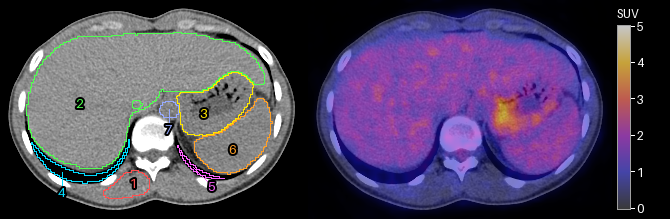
FDG PET/CT, axial view; CT on the left, PET fused with CT on the right.
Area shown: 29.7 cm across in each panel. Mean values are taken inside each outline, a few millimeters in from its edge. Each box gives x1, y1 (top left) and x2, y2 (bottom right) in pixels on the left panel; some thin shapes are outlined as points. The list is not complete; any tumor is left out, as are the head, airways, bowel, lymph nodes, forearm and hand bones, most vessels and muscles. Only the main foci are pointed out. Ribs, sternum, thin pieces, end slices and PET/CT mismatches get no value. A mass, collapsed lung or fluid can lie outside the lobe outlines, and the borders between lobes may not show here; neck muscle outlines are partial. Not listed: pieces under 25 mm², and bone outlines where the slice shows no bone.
Lower chest and upper abdomen.
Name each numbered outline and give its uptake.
1: right deep back muscles, SUVmean about 0.7
2: liver, SUVmean about 1.8
3: stomach, SUVmean about 2.4; within 1 cm of its outline or inside it: peak SUV 4.2 in this picture
4: right lower lobe
5: left lower lobe
6: spleen, SUVmean about 1.9, similar to the liver
7: aorta, SUVmean about 1.4, below the liver
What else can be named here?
Inferior vena cava: x1=133 y1=101 x2=141 y2=107
Left deep back muscles: x1=159 y1=169 x2=204 y2=197; SUVmean about 0.6
Vertebra: x1=133 y1=119 x2=172 y2=151 and x1=136 y1=159 x2=169 y2=180
Right ribs: x1=31 y1=50 x2=42 y2=69 and x1=19 y1=92 x2=24 y2=111 and x1=22 y1=130 x2=32 y2=152 and x1=48 y1=173 x2=69 y2=186 and x1=100 y1=175 x2=115 y2=184
Left ribs: x1=259 y1=47 x2=270 y2=63 and x1=274 y1=82 x2=279 y2=98 and x1=274 y1=115 x2=279 y2=135 and x1=248 y1=155 x2=266 y2=172 and x1=197 y1=178 x2=216 y2=188